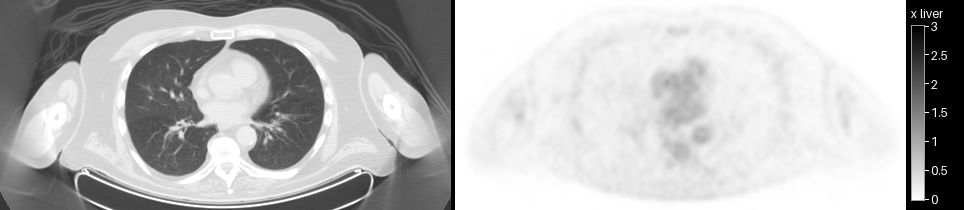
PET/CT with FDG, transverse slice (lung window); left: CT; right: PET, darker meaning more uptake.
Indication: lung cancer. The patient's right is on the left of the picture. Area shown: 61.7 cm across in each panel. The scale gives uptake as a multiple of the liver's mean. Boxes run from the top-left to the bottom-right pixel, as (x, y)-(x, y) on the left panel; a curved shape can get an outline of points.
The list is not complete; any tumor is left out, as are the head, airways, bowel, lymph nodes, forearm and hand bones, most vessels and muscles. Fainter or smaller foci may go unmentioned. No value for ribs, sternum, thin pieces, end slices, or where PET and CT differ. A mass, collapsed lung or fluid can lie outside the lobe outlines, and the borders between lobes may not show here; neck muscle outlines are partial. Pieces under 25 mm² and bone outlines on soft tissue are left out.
Thoracic level.
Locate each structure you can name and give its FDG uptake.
| Structure | Location | Uptake |
|---|---|---|
| left lower lobe | (248, 97)-(323, 169) | mean uptake 0.2 times the liver's |
| right lower lobe | (127, 106)-(218, 176) | mean uptake 0.3 times the liver's |
| right middle lobe | (124, 49)-(204, 122) | mean uptake 0.2 times the liver's |
| left upper lobe | (230, 38)-(323, 112) | mean uptake 0.1 times the liver's |
| right upper lobe | (153, 40)-(224, 63) | mean uptake 0.2 times the liver's |
| left atrium | (203, 98)-(248, 123) | mean uptake 0.8 times the liver's |
| right atrium | (196, 73)-(205, 92) | - |
| aorta | (208, 74)-(236, 97) and (236, 126)-(256, 145) | mean uptake 0.8 times the liver's |
| junction of the right ventricular outflow tract and the main pulmonary artery | (232, 60)-(254, 85) | - |
| left deep back muscles | (233, 176)-(264, 190) | mean uptake 0.3 times the liver's |
| right deep back muscles | (193, 178)-(225, 192) | mean uptake 0.3 times the liver's |
| left humerus | (384, 95)-(400, 117) | mean uptake 0.3 times the liver's |
| right humerus | (50, 103)-(65, 127) | mean uptake 0.3 times the liver's |
| sternum | (210, 29)-(234, 38) | - |
| vertebrae (parts of two levels) | outline (222, 138) (232, 140) (238, 148) (235, 164) (239, 169) (236, 171) (231, 172) (234, 165) (229, 160) (219, 163) (219, 168) (223, 173) (215, 171) (218, 162) (211, 150) (214, 142) and (219, 172)-(235, 185) | - |
| right ribs | (140, 44)-(154, 55) and (122, 64)-(130, 79) and (118, 91)-(123, 107) and (119, 119)-(125, 134) and (131, 151)-(149, 174) and outline (211, 161) (214, 165) (207, 174) (188, 182) (181, 182) (198, 173) (201, 173) | - |
| left ribs | (296, 45)-(310, 56) and (317, 67)-(324, 79) and (325, 89)-(331, 103) and (324, 111)-(331, 126) and (311, 136)-(324, 156) and outline (238, 157) (258, 170) (281, 173) (295, 169) (296, 172) (283, 178) (251, 175) (235, 161) | - |